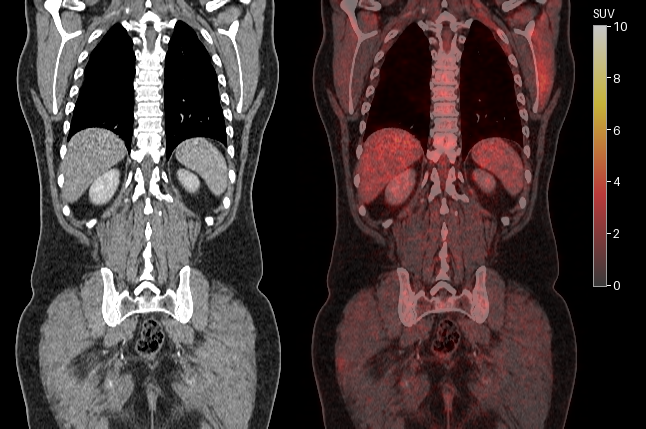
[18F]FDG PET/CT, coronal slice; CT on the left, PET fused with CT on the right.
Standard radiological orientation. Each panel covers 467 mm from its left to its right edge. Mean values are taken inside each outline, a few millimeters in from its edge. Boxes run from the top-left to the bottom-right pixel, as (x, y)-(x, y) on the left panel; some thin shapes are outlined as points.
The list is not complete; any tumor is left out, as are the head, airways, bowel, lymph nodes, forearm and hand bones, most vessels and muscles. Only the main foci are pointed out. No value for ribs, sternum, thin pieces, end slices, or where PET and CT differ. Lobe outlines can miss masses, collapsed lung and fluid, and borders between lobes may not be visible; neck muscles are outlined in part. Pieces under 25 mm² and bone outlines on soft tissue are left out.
The plane lies in the back part of the trunk.
Left kidney at (177, 169)-(198, 190). Right kidney, (88, 169)-(117, 203), SUVmean about 2.3, similar to the liver. Liver (63, 129)-(125, 201): SUVmean about 2.6. The left lower lobe is at (163, 22)-(225, 158), SUVmean about 0.6, well below the liver. The right lower lobe is at (68, 62)-(134, 151), SUVmean about 0.5, well below the liver. Right upper lobe, (84, 24)-(134, 83), SUVmean about 0.5, well below the liver. Spleen, (175, 139)-(226, 194), SUVmean about 2.2, below the liver. Left deep back muscles (151, 202)-(195, 284) and (152, 0)-(171, 16): SUVmean about 1.0. Right deep back muscles, (101, 200)-(145, 286) and (123, 0)-(143, 20), SUVmean about 0.9. The left gluteus maximus is at (179, 283)-(253, 428), SUVmean about 0.7. Right gluteus maximus (41, 287)-(129, 428): SUVmean about 0.8. The left gluteus medius is at (190, 268)-(209, 314) and (196, 320)-(200, 325), SUVmean about 0.8. The right gluteus medius is at (81, 270)-(103, 323), SUVmean about 1.0. Left ilium (176, 266)-(191, 323): SUVmean about 1.6. The right ilium is at (101, 268)-(117, 325), SUVmean about 1.6. Sacrum (116, 281)-(178, 323): SUVmean about 1.4. Left clavicle (206, 0)-(227, 10): SUVmean about 0.8. The right clavicle is at (63, 0)-(84, 10), SUVmean about 1.0. Left scapula, outline (233, 21) (237, 21) (237, 29) (235, 32) (235, 35) (234, 36) (234, 42) (235, 43) (235, 46) (236, 47) (236, 50) (237, 51) (237, 55) (238, 56) (238, 59) (239, 60) (239, 66) (240, 67) (240, 78) (241, 79) (241, 83) (242, 84) (242, 95) (241, 96) (241, 106) (240, 107) (240, 110) (239, 111) (237, 110) (237, 105) (238, 104) (238, 101) (240, 98) (240, 94) (241, 93) (241, 88) (240, 87) (240, 75) (239, 74) (239, 67) (238, 66) (238, 60) (237, 59) (237, 52) (235, 50) (235, 47) (233, 46) (233, 43) (231, 39) (229, 38) (228, 36) (226, 35) (224, 35) (223, 33) (220, 33) (220, 32) (218, 31) (219, 28) (222, 28) (223, 30) (228, 30) and (240, 0)-(249, 3), SUVmean about 1.0. Right scapula, outline (46, 0) (62, 0) (61, 5) (58, 7) (58, 16) (64, 31) (79, 32) (78, 35) (73, 36) (72, 38) (68, 38) (65, 41) (61, 51) (59, 52) (54, 79) (54, 98) (56, 103) (56, 111) (53, 111) (53, 82) (57, 56) (62, 39) (51, 13) (45, 6), SUVmean about 0.9. Vertebrae (parts of 17 levels), (145, 0)-(150, 6) and (140, 11)-(159, 21) and (129, 21)-(144, 33) and (154, 21)-(168, 31) and (140, 34)-(144, 51) and (155, 36)-(161, 53) and (138, 54)-(161, 68) and (136, 71)-(159, 83) and (136, 86)-(159, 100) and (136, 103)-(161, 115) and (137, 118)-(161, 132) and (137, 133)-(159, 149) and (135, 150)-(144, 160) and (149, 150)-(159, 162) and (149, 167)-(159, 194) and (134, 169)-(143, 194) and (132, 185)-(137, 199) and (155, 185)-(172, 201) and (144, 199)-(151, 213) and (144, 223)-(150, 239) and (143, 242)-(150, 256) and (144, 259)-(152, 269) and (140, 270)-(151, 278), SUVmean about 2.2. The right ribs are at (121, 21)-(129, 29) and (88, 30)-(101, 42) and (133, 37)-(139, 44) and (135, 51)-(140, 59) and (78, 52)-(87, 61) and (135, 66)-(137, 72) and (74, 69)-(82, 78) and (134, 82)-(136, 89) and (69, 86)-(77, 96) and (66, 103)-(73, 113) and (135, 114)-(136, 119) and (64, 122)-(68, 134) and (134, 129)-(136, 136) and (60, 146)-(65, 158) and (130, 150)-(134, 158) and (126, 172)-(131, 184) and (59, 174)-(62, 186) and (63, 206)-(68, 214) and (87, 219)-(95, 226). Left ribs: (169, 19)-(176, 27) and (201, 30)-(211, 42) and (162, 36)-(168, 42) and (160, 51)-(164, 61) and (212, 54)-(220, 66) and (160, 69)-(161, 74) and (218, 75)-(225, 85) and (221, 94)-(227, 104) and (224, 109)-(230, 121) and (226, 126)-(232, 138) and (227, 146)-(233, 156) and (160, 148)-(163, 154) and (229, 170)-(233, 181) and (162, 172)-(166, 181) and (224, 197)-(228, 207) and (205, 217)-(211, 224).
There is a focus of increased uptake at the level of the chest, 16 cm left of the midline, next to the left scapula (peak SUV 4.0 in this picture), at (243, 71)-(249, 91). Focal uptake at the level of the chest, 15 cm left of the midline, next to the left scapula, at (242, 64)-(245, 66): peak SUV 3.6 in this picture. There is a focus of increased uptake at the level of the chest, 14 cm left of the midline, next to the left scapula (peak SUV 3.5 in this picture), at (236, 32)-(237, 35).